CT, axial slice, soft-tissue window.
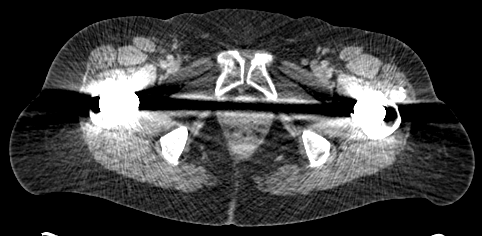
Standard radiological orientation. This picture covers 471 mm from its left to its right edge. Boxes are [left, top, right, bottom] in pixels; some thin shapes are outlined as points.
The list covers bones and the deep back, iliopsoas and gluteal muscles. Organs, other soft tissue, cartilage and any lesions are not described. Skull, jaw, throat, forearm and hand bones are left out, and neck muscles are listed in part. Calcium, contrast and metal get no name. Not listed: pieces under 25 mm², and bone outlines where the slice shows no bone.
Pelvic level.
Labeled structures:
Left pelvic bone: [247, 53, 277, 101] and [303, 130, 329, 166]
Right pelvic bone: [215, 52, 243, 97] and [160, 127, 186, 164]
Left femur: [351, 91, 399, 139]
Right femur: [91, 79, 139, 129]
Left gluteus maximus: [260, 153, 388, 194]
Right gluteus maximus: [93, 139, 211, 189]